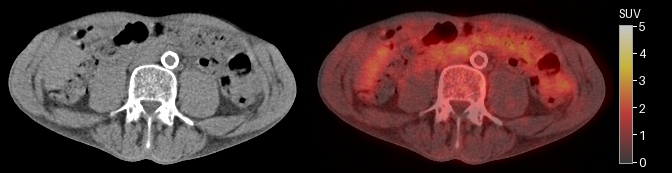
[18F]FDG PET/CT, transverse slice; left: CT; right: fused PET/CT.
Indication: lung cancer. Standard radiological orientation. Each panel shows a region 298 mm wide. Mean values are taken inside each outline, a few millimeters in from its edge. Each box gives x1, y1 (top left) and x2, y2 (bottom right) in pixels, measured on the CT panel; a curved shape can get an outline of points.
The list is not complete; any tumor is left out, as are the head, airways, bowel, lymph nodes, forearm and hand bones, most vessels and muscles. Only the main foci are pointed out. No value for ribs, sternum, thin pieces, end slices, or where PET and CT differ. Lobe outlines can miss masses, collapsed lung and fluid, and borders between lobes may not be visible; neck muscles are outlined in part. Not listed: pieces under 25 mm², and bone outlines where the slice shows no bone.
Abdomen.
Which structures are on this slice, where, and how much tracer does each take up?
Gallbladder at x1=101 y1=25 x2=117 y2=38. Liver x1=41 y1=37 x2=83 y2=88: SUVmean 1.6. Aorta: x1=161 y1=51 x2=177 y2=64. The left deep back muscles are at x1=155 y1=125 x2=203 y2=161, SUVmean 0.7. Right deep back muscles x1=93 y1=122 x2=144 y2=158: SUVmean 0.7. Left psoas x1=179 y1=69 x2=217 y2=115: SUVmean 0.8. The right psoas is at x1=90 y1=63 x2=126 y2=108, SUVmean 0.9. The vertebra is at x1=110 y1=65 x2=192 y2=124, SUVmean 1.6.